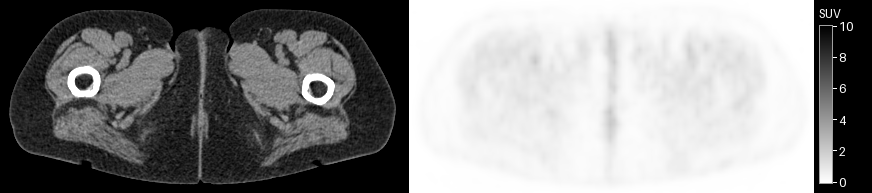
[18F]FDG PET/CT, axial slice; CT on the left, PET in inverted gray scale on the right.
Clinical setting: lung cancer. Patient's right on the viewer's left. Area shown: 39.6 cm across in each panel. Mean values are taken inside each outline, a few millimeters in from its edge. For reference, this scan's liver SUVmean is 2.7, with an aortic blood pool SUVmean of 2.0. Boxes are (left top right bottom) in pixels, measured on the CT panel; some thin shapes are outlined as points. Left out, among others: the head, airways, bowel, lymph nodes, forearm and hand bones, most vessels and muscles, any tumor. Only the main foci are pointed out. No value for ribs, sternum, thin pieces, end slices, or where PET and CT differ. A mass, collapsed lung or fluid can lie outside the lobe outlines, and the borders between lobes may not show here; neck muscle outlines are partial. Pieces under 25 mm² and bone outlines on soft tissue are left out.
Level of the upper thighs, below the pelvic bones.
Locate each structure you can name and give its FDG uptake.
Outlined structures:
- Left gluteus maximus: (280 115 344 151); SUVmean 0.7
- Right gluteus maximus: (59 109 133 154); SUVmean 0.6
- Left femur: (302 73 334 104); SUVmean 0.6
- Right femur: (67 66 100 96); SUVmean 0.8